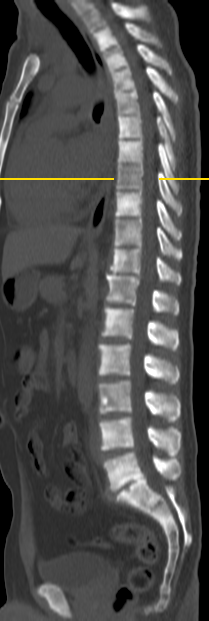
Sagittal CT along the spine; the yellow line, broken over the vertebra, marks the level of the next picture.
The line runs through the body of T8.
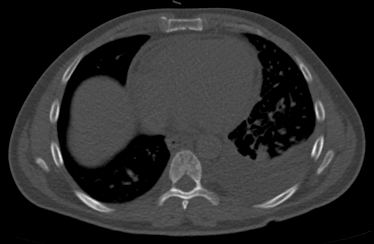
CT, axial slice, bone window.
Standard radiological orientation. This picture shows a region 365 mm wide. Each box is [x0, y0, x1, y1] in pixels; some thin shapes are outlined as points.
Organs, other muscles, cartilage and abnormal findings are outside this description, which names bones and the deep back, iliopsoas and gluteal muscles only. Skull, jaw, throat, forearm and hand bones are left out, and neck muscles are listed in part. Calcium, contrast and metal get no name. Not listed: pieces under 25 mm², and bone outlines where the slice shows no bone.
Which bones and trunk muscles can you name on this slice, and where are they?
Structures:
- Part of T7: [182, 201, 187, 207]
- T8 vertebra: outline 180,151 195,154 201,167 199,184 216,194 218,204 212,204 201,195 190,198 172,195 161,204 156,203 172,187 188,193 197,186 188,175 180,176 175,183 169,178 172,159
- Left 5th rib: [296, 59, 312, 82]
- Left 6th rib: [315, 100, 324, 121]
- Left 7th rib: [312, 137, 323, 161]
- Left 8th rib: [253, 186, 295, 207]
- Right 5th rib: [62, 54, 81, 84]
- Right 6th rib: [50, 100, 58, 122]
- Right 7th rib: [51, 143, 63, 167]
- Right 8th rib: [76, 191, 114, 212]
- Sternum: [166, 18, 200, 31]
- Left scapula: [318, 151, 333, 172]
- Right scapula: [36, 158, 47, 169]
- Left deep back muscles: [190, 199, 235, 221]
- Right deep back muscles: [141, 199, 181, 221]